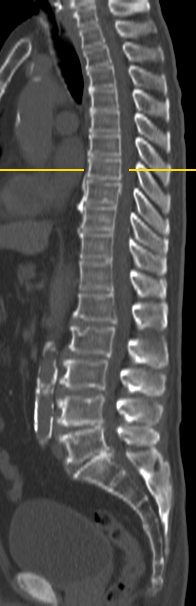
Sagittal CT along the spine; the yellow line, broken over the vertebra, marks the level of the next picture.
The line runs through the body of T8.
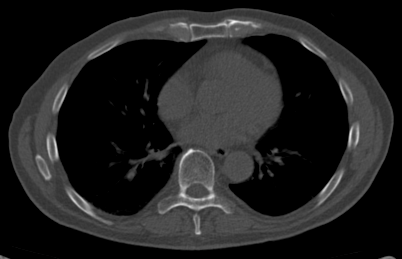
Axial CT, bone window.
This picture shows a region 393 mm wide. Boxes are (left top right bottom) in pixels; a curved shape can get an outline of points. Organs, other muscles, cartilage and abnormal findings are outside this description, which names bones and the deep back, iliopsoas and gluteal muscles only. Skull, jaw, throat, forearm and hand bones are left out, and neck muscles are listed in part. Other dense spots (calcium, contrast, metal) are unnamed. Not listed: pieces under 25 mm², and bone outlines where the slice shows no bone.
Part of T7: (193 213 199 234). T8 at (157 148 233 214). The left rib 5 is at (300 39 326 58). Left rib 6: (339 81 352 104). The left rib 7 is at (348 124 358 149). The left rib 8 is at outline 340,170 343,170 343,172 332,192 313,209 317,204 319,193. The right rib 5 is at (86 41 118 60). Right rib 6: (53 85 67 114). Right rib 7: (46 135 58 163). Right rib 8 at outline 66,188 70,188 80,198 84,199 99,218 112,223 105,223 83,211 81,207 74,203. Sternum at (188 20 228 40). Right scapula: (36 155 50 179). Left paraspinal muscles at (203 210 249 232). Right paraspinal muscles: (145 210 192 234).